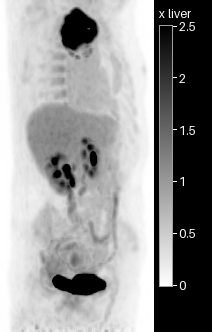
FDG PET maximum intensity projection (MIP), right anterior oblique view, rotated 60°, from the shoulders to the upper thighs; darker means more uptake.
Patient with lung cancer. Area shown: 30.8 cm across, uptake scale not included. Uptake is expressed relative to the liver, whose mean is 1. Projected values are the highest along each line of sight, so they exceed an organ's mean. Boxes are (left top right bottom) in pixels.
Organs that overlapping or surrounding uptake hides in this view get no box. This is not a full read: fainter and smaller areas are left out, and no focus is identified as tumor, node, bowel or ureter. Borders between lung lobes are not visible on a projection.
Visible uptake, head to foot:
Liver: (23 101 122 180); projected value about 1.0 x the liver's mean
Left kidney: (74 131 103 182); peak above 2.5 times the liver's mean, the top of the scale
Right kidney: (39 149 77 195); peak above 2.5 times the liver's mean, the top of the scale
Urinary bladder: (51 271 108 297); peak above 2.5 times the liver's mean, the top of the scale
Increased uptake in the chest, left of the midline covers (58 6 99 51) (peak above 2.5 times the liver's mean, the top of the scale).